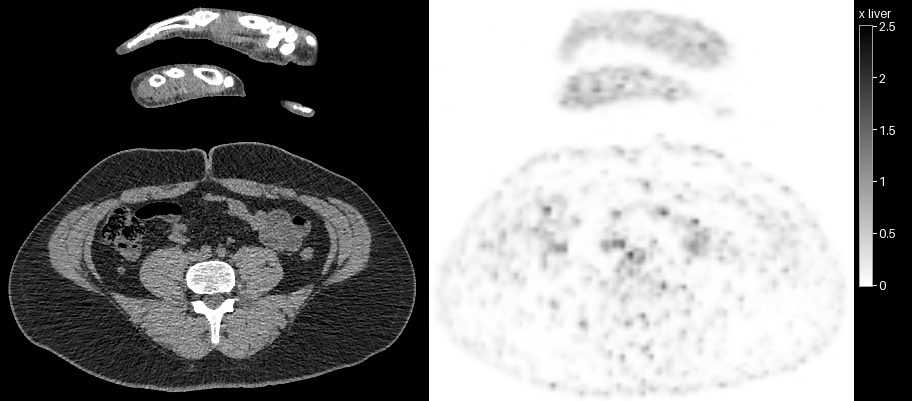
18F-FDG PET/CT, axial slice; left: CT; right: PET, darker meaning more uptake.
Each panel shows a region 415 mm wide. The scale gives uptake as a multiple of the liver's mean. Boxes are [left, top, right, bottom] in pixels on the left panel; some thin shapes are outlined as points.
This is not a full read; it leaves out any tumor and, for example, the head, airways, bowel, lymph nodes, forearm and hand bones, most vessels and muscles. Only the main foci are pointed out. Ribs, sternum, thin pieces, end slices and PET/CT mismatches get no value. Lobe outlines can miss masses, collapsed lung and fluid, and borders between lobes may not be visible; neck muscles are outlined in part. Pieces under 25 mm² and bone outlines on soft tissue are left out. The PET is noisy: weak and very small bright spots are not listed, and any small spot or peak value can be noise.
The slice passes through the abdomen.
Left common iliac artery at [216, 247, 226, 256]. Right common iliac artery: [201, 245, 211, 255]. Left common iliac vein: [202, 254, 211, 258]. Right common iliac vein: [190, 251, 201, 259]. Left deep back muscles, [222, 304, 284, 355], mean uptake 0.1 times the liver's. Right deep back muscles [144, 310, 209, 355]: mean uptake 0.1 times the liver's. Left psoas [235, 247, 278, 293]: mean uptake 0.1 times the liver's. The right psoas is at [141, 248, 186, 296], mean uptake 0.1 times the liver's. Vertebra, [187, 260, 234, 293] and outline 227,299 237,299 232,304 232,310 221,314 218,320 218,341 215,343 212,341 210,320 204,313 196,312 193,302 200,300 210,310 217,310, mean uptake 0.3 times the liver's.